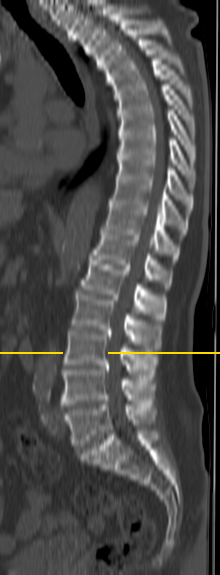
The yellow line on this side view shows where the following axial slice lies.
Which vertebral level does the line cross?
The line runs through the body of L3.
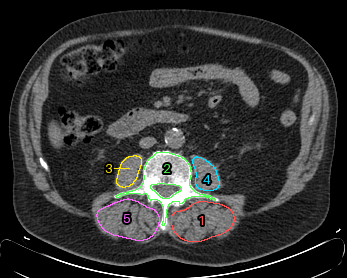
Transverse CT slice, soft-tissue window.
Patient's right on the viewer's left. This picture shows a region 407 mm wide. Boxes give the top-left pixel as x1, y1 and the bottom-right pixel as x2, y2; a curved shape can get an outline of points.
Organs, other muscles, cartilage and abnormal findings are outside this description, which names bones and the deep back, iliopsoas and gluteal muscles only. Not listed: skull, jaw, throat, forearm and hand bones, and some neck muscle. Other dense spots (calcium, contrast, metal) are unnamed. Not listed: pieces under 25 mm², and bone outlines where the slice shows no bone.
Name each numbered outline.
1: left deep back muscles
2: L3 vertebra
3: right psoas
4: left psoas
5: right deep back muscles